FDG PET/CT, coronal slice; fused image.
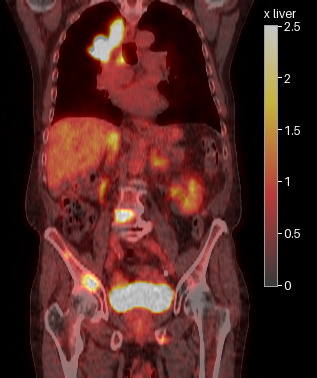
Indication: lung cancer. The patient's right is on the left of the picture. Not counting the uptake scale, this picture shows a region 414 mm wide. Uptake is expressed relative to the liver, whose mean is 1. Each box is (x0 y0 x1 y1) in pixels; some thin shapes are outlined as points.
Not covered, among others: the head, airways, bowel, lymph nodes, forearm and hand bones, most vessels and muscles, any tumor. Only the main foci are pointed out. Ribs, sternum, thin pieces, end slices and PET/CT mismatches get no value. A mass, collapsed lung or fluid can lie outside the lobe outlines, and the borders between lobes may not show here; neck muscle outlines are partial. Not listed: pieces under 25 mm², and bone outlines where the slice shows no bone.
The plane lies in the middle of the trunk.
The left adrenal gland is at (150 156 157 171). The urinary bladder is at (110 287 170 311), peak over 2.5 x liver, where the scale ends. Left kidney, (169 178 202 215), mean uptake 1.1 times the liver's. Liver (47 116 113 196) and (124 131 127 140): here 1.1 times the whole liver's mean. Left lower lobe (156 100 220 130): mean uptake 0.2 times the liver's. Right lower lobe (54 100 122 124): mean uptake 0.4 times the liver's. The right middle lobe is at (55 81 107 111), mean uptake 0.3 times the liver's. Left upper lobe, (139 3 211 102), mean uptake 0.2 times the liver's. Right upper lobe, (57 3 118 93), mean uptake 0.2 times the liver's. Pancreas, (159 147 184 161), mean uptake 0.5 times the liver's. Stomach, (148 125 182 146), mean uptake 0.7 times the liver's. The left atrium is at (117 84 157 115), mean uptake 0.6 times the liver's. The aorta is at (128 141 146 174) and (136 31 154 46), mean uptake 0.7 times the liver's. Right iliac artery: (114 247 123 265). Left iliac vein at (142 237 158 252) and (166 262 173 274). The right iliac vein is at (110 231 117 249) and (105 253 112 271). The inferior vena cava is at (107 128 120 161). Pulmonary artery, (104 69 130 86) and (143 53 161 68), mean uptake 0.7 times the liver's. Left gluteus medius (219 234 237 302): mean uptake 0.3 times the liver's. Right gluteus medius, (40 247 57 308), mean uptake 0.4 times the liver's. Left gluteus minimus (208 247 224 302): mean uptake 0.3 times the liver's. Right gluteus minimus (54 250 69 302): mean uptake 0.4 times the liver's. Left iliopsoas, outline 155,209 163,219 166,219 173,231 178,256 182,256 191,247 199,247 203,237 207,234 207,240 201,252 184,274 177,274 154,236 153,212, mean uptake 0.3 times the liver's. Right iliopsoas outline 102,212 107,212 108,216 107,246 99,277 95,277 94,274 91,274 87,268 81,265 81,262 72,255 65,244 69,244 78,253 89,253 91,256 94,231: mean uptake 0.4 times the liver's. The left ilium and acetabulum are at outline 214,219 221,219 226,225 226,230 222,230 218,234 217,240 210,250 204,272 204,280 208,287 207,293 191,293 186,299 183,296 179,303 179,311 175,315 173,309 176,287 180,278 189,271 200,253 203,252, mean uptake 0.4 times the liver's. Left inferior pubic (ischiopubic) ramus at (154 328 165 343). Right ilium and acetabulum, outline 47,228 55,228 68,252 74,256 80,266 87,269 102,284 108,312 106,321 104,318 101,318 100,321 95,321 95,316 101,308 99,302 93,302 92,299 87,299 86,296 74,296 72,275 59,250 56,249 53,243 46,240 44,234, mean uptake 0.7 times the liver's outside the focus. The right inferior pubic (ischiopubic) ramus is at (111 331 122 349). The left femur is at (184 291 229 377), mean uptake 0.3 times the liver's. Right femur (45 294 97 377): mean uptake 0.3 times the liver's. Left humerus at (204 0 226 8). The right humerus is at (27 0 55 11), mean uptake 0.1 times the liver's. Left scapula: (208 6 213 8). Vertebrae (parts of six levels) (116 0 142 11) and (125 12 141 24) and (136 181 141 183) and (118 187 146 208) and (112 209 149 227) and (121 228 149 240): mean uptake 0.7 times the liver's away from the focus. Right ribs at (90 0 102 5) and (70 16 78 24) and (59 34 64 43) and (54 53 58 61) and (52 72 57 80) and (51 91 55 99) and (49 109 53 121) and (43 131 47 143) and (42 153 45 165). The left ribs are at (162 0 170 2) and (183 12 190 18) and (197 28 202 36) and (202 47 207 55) and (205 66 211 74) and (208 81 213 90) and (214 100 220 111) and (221 122 225 136) and (223 147 226 158).
An area of increased uptake lies in the right lung field, in or next to the right upper lobe, covering (87 19 124 61); peak over 2.5 x liver, where the scale ends. There is a focus of increased uptake in the spine (peak over 2.5 x liver, where the scale ends), at (117 212 130 221). A focus of increased uptake lies in the right hip bone, at (85 275 96 290); peak over 2.5 x liver, where the scale ends. A focus of increased uptake lies in the chest, right of the midline, at (117 53 124 65); peak uptake 1.8 times the liver's mean.